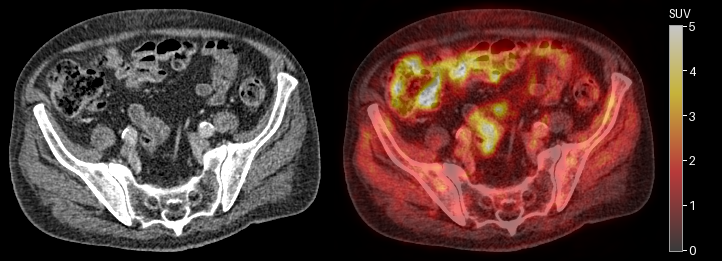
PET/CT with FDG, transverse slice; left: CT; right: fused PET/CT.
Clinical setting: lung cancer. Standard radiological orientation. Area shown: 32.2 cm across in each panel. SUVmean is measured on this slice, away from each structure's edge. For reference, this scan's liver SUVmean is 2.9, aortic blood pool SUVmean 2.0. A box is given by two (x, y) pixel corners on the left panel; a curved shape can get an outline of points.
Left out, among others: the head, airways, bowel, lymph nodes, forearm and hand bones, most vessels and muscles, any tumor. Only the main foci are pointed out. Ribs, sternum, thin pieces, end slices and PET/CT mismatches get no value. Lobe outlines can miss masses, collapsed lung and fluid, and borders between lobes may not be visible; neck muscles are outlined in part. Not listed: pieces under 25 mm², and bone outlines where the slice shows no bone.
Pelvic level.
Outlined structures:
Left iliac artery: (199, 122)-(213, 135)
Right iliac artery: (122, 127)-(135, 141)
Left iliac vein: (191, 135)-(210, 149)
Right iliac vein: (120, 144)-(132, 155)
Left deep back muscles: (191, 219)-(210, 231)
Right deep back muscles: (145, 226)-(168, 235)
Left gluteus maximus: outline (290, 167) (293, 181) (284, 197) (266, 201) (241, 217) (228, 220) (228, 215) (246, 196); SUVmean 0.8
Right gluteus maximus: outline (42, 193) (50, 193) (94, 218) (121, 222) (138, 235) (123, 237) (82, 231) (66, 225) (43, 206) (40, 201); SUVmean 0.9
Left gluteus medius: outline (294, 105) (298, 105) (304, 116) (301, 143) (278, 168) (256, 183) (248, 183) (248, 175) (257, 159) (290, 128); SUVmean 1.7
Right gluteus medius: outline (25, 136) (30, 138) (36, 155) (46, 167) (85, 187) (95, 196) (95, 203) (82, 203) (31, 183) (20, 161); SUVmean 1.7
Left gluteus minimus: (263, 118)-(287, 146)
Right gluteus minimus: outline (32, 122) (35, 122) (50, 152) (75, 177) (49, 165) (40, 155) (31, 134); SUVmean 1.5
Left iliacus: outline (273, 99) (272, 114) (265, 128) (250, 140) (237, 140) (237, 133) (252, 125) (270, 106); SUVmean 1.9
Left psoas: (213, 112)-(238, 131); SUVmean 0.9
Right iliopsoas: (56, 127)-(113, 161); SUVmean 1.5
Left ilium: outline (279, 72) (295, 78) (296, 84) (287, 96) (275, 131) (253, 155) (235, 200) (229, 208) (223, 209) (220, 172) (226, 158) (225, 149) (230, 144) (250, 141) (266, 128) (276, 103); SUVmean 1.8
Right ilium: outline (37, 104) (42, 104) (48, 121) (69, 152) (82, 161) (99, 162) (108, 167) (124, 195) (127, 221) (119, 220) (109, 211) (88, 184) (54, 155) (34, 114); SUVmean 1.8
Sacrum: outline (219, 147) (225, 155) (218, 172) (218, 205) (212, 215) (191, 218) (179, 234) (159, 221) (143, 228) (142, 222) (129, 214) (125, 190) (109, 171) (118, 164) (130, 172) (139, 186) (178, 189) (202, 174) (206, 153); SUVmean 1.2
There is also increased uptake at (85, 76)-(105, 105), (121, 62)-(131, 76), (149, 125)-(158, 136), (74, 61)-(83, 71), (60, 83)-(66, 93) and (152, 143)-(157, 149) (highest among them: peak above SUV 5, the top of the scale), outside the named organs.